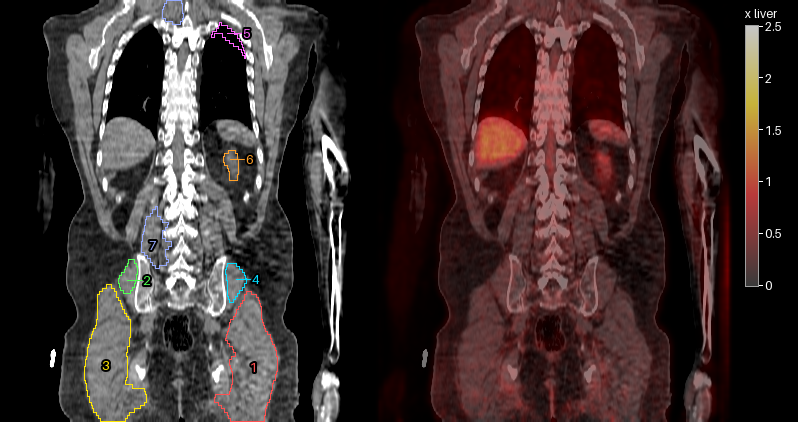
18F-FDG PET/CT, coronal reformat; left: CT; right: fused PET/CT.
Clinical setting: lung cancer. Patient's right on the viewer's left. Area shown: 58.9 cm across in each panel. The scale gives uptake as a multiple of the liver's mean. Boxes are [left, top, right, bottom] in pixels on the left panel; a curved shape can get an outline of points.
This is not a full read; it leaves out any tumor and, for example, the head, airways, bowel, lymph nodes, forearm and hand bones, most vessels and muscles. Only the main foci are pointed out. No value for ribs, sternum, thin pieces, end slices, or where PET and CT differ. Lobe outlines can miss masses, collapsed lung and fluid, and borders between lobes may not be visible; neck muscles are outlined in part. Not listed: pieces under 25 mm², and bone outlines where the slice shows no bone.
The plane lies in the back part of the trunk.
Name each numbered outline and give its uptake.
1: left gluteus maximus, mean uptake 0.2 times the liver's
2: right gluteus medius, mean uptake 0.3 times the liver's
3: right gluteus maximus, mean uptake 0.3 times the liver's
4: left gluteus medius, mean uptake 0.2 times the liver's
5: left upper lobe
6: left kidney
7: right deep back muscles, mean uptake 0.3 times the liver's
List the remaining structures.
Liver: [103, 119, 154, 168]; here 1.0 times the whole liver's mean
Left lower lobe: [201, 34, 250, 127]; mean uptake 0.3 times the liver's
Right lower lobe: [107, 41, 163, 137]; mean uptake 0.4 times the liver's
Right upper lobe: [122, 25, 161, 55]; mean uptake 0.3 times the liver's
Spleen: [216, 119, 253, 146]; mean uptake 0.6 times the liver's
Left deep back muscles: [190, 200, 223, 265] and [190, 0, 209, 27]; mean uptake 0.3 times the liver's
Left ilium: [207, 256, 225, 315]; mean uptake 0.2 times the liver's
Left ischium: [213, 366, 223, 383]
Left hip bone: [210, 344, 211, 349]
Right ilium: [135, 253, 153, 312]; mean uptake 0.2 times the liver's
Right ischium: [133, 363, 144, 380]
Sacrum: [150, 272, 209, 312]; mean uptake 0.3 times the liver's
Left humerus: [322, 134, 343, 177]; mean uptake 0.1 times the liver's
Left scapula: outline 232,0 243,0 242,5 246,6 249,13 254,13 263,31 265,43 270,47 272,53 272,62 269,68 267,68 265,62 262,31 257,27 254,19 245,12 245,9 235,5
Right scapula: outline 125,0 133,0 132,5 129,6 127,12 124,12 119,18 114,18 105,28 104,43 101,49 98,50 96,65 92,68 89,65 92,47 100,46 103,40 104,28 111,21 111,16 116,16 117,13 121,12 121,9 125,8
Vertebrae (parts of 16 levels): [185, 3, 187, 12] and [183, 16, 192, 27] and [166, 22, 206, 40] and [172, 38, 182, 46] and [188, 38, 195, 49] and [171, 53, 176, 68] and [185, 56, 190, 71] and [167, 69, 190, 83] and [166, 84, 191, 99] and [166, 100, 192, 115] and [165, 116, 177, 130] and [180, 116, 191, 130] and [164, 131, 172, 146] and [184, 131, 190, 143] and [164, 150, 171, 165] and [185, 150, 193, 162] and outline 169,166 176,181 174,196 172,196 171,184 168,180 163,180 162,183 161,180 155,180 155,178 161,178 and outline 186,166 189,166 191,171 195,172 196,175 204,175 200,180 187,181 187,196 185,196 182,183 and outline 167,184 172,203 175,202 178,194 181,194 183,200 188,199 189,184 193,184 195,193 199,197 205,194 206,199 191,199 190,215 184,215 180,208 178,215 170,218 169,209 172,203 169,199 163,199 and [164, 206, 168, 218] and [192, 206, 197, 218] and [169, 216, 193, 237] and [194, 228, 196, 237] and [173, 238, 189, 252] and [169, 256, 192, 271]; mean uptake 0.4 times the liver's
Right ribs: [136, 16, 148, 24] and [155, 22, 165, 30] and [163, 31, 170, 43] and [119, 34, 130, 46] and [113, 50, 120, 62] and [166, 50, 171, 58] and [108, 66, 113, 77] and [165, 69, 168, 74] and [106, 81, 110, 93] and [163, 81, 165, 90] and [162, 94, 165, 105] and [103, 100, 107, 115] and [161, 113, 164, 121] and [100, 125, 103, 140] and [158, 131, 163, 140] and [97, 150, 101, 165] and [156, 156, 162, 165] and [103, 178, 106, 190] and [116, 197, 119, 202]
Left ribs: [221, 16, 237, 24] and [207, 22, 216, 30] and [240, 34, 250, 46] and [198, 38, 204, 46] and [246, 53, 253, 65] and [193, 53, 198, 65] and [247, 69, 253, 77] and [192, 69, 196, 77] and [248, 81, 253, 93] and [192, 81, 195, 90] and [194, 97, 195, 105] and [250, 100, 254, 115] and [193, 113, 197, 124] and [254, 122, 258, 137] and [193, 134, 198, 143] and [258, 150, 262, 162] and [195, 153, 203, 165] and [257, 175, 261, 187] and [244, 194, 248, 202]